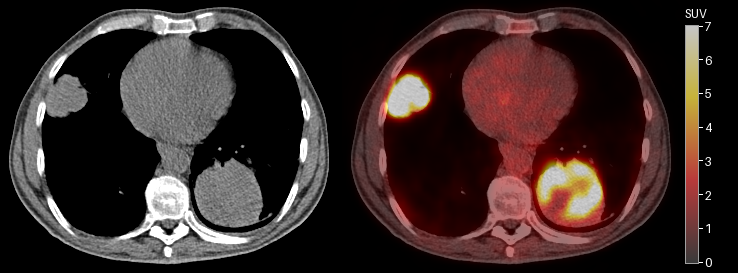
[18F]FDG PET/CT, transverse slice; left: CT; right: fused PET/CT.
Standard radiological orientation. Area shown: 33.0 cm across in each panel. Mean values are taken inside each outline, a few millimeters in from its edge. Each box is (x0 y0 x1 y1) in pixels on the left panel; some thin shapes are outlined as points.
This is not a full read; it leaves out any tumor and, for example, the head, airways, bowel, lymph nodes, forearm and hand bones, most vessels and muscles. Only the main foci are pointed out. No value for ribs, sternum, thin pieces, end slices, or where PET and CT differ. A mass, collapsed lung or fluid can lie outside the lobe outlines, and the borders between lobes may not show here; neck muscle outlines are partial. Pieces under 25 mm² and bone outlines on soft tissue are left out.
Thoracic level.
The lower lobe of the left lung is at outline 214,130 232,130 239,140 253,140 259,135 274,138 297,157 297,169 283,205 275,199 264,203 259,180 243,146 225,143 218,148 213,145 198,147 and (190 157 202 220) and (204 221 214 228), mean SUV 0.6. The lower lobe of the right lung is at (45 115 160 236), mean SUV 0.5. Middle lobe of the right lung, (61 30 153 120) and (42 119 69 151), mean SUV 0.4. Upper lobe of the left lung, (233 105 303 156), mean SUV 0.5. The heart muscle is at outline 210,50 229,60 235,85 226,112 209,131 199,134 218,108 224,92 224,67 215,60 205,63 166,105 165,93 185,66, mean SUV 1.2. The left atrium is at (159 113 198 140), mean SUV 1.7. The right atrium is at (119 66 163 131), mean SUV 1.6. The left ventricle is at (167 61 224 129), mean SUV 1.4. The right ventricle is at (138 40 209 97), mean SUV 1.5. Aorta (162 147 190 172): mean SUV 1.9. Left paraspinal muscles, (174 237 215 256), mean SUV 1.1. The right paraspinal muscles are at (128 238 161 256), mean SUV 1.0. Sternum: (162 19 195 33). Vertebrae (parts of three levels) at (147 177 187 209) and (148 203 183 219) and (174 224 187 231) and (151 227 161 231) and (150 230 187 243) and (165 246 170 256). Right ribs: (50 58 64 77) and (36 103 44 125) and (37 150 43 174) and (48 200 73 234) and (118 215 151 239). The left ribs are at (284 53 298 77) and (302 100 309 120) and (301 140 306 162) and (278 184 297 220) and outline 190,212 195,221 204,228 244,240 227,243 205,239 187,223.
Focal uptake in the right lung field, in or next to the middle lobe of the right lung, at (42 71 89 118): peak above the display maximum of SUV 7. Increased uptake in the chest, left of the midline, next to the lower lobe of the left lung covers (191 158 261 223) (peak above the display maximum of SUV 7).